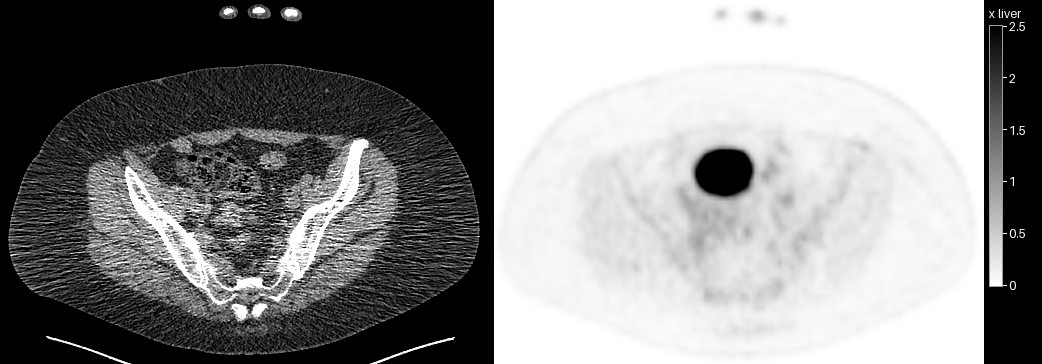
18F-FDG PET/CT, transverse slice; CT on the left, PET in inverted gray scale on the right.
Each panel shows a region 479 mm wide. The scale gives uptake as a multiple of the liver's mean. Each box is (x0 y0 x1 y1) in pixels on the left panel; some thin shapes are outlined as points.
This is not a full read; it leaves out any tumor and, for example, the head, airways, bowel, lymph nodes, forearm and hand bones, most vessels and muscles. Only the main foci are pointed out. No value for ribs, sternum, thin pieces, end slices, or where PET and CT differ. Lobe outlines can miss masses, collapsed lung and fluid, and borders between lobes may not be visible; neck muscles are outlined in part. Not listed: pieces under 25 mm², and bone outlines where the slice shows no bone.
Pelvis.
On this slice:
- Left external iliac artery: (292 182 297 192)
- Right external iliac artery: (184 188 194 197)
- Left external iliac vein: (286 191 298 207)
- Right external iliac vein: (187 199 202 214)
- Left gluteus maximus: outline 376,231 385,231 385,243 354,277 303,306 290,306 289,295 293,288 311,278 330,259; about 0.2 x liver
- Right gluteus maximus: outline 93,233 112,244 129,248 173,278 197,288 211,302 212,311 208,315 195,314 113,277 90,255 87,242; about 0.2 x liver
- Left gluteus medius: outline 380,161 388,162 394,170 395,203 391,214 346,243 329,249 326,244 333,228 375,189 376,165; about 0.2 x liver
- Right gluteus medius: outline 95,170 105,173 115,203 126,220 144,238 165,250 168,257 155,257 134,241 116,240 93,226 89,176; about 0.3 x liver
- Left gluteus minimus: (344 150 375 210); about 0.2 x liver
- Right gluteus minimus: outline 112,167 121,171 132,204 151,225 154,234 138,226 122,209 110,172; about 0.2 x liver
- Left iliopsoas muscle: (298 145 351 206); about 0.2 x liver
- Right iliopsoas muscle: outline 129,156 145,164 167,185 185,193 185,206 178,217 167,214 156,203 130,166; about 0.3 x liver
- Left iliac bone: outline 359,139 364,139 367,144 360,153 355,192 327,223 312,260 298,277 291,258 292,233 309,207 325,201 335,191 349,164 352,143; about 0.5 x liver
- Right iliac bone: outline 126,167 135,172 155,202 197,246 203,273 200,285 184,274 157,230 135,207 129,194; about 0.4 x liver
- Sacrum: outline 289,248 296,277 280,299 265,299 266,307 258,317 254,317 251,298 245,301 245,314 238,320 231,306 233,299 218,304 203,287 204,261 213,268 216,280 226,288 234,288 240,280 250,278 259,279 264,287 271,287 279,278 279,262; about 0.4 x liver
Further areas of uptake in the abdomen or pelvis: (201 149 258 195); peak above the display maximum of 2.5 x liver.